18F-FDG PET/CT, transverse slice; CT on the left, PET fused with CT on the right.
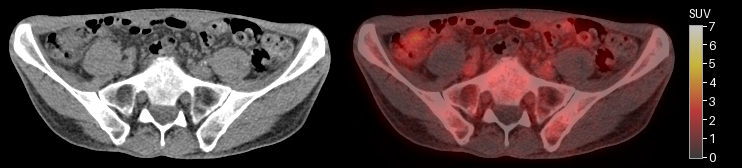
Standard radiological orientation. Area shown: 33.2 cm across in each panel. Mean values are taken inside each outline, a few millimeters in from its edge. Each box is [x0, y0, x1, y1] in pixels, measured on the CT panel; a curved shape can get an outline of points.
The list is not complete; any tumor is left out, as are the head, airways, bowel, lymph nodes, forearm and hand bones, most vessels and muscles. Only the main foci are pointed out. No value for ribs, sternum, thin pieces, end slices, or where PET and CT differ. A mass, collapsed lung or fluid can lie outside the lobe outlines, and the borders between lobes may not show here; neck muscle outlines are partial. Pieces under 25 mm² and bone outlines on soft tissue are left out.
Pelvis.
| Structure | Location | Uptake |
|---|---|---|
| left iliac artery | [205, 58, 210, 63] | - |
| right iliac artery | [124, 47, 135, 59] | - |
| left iliac vein | [191, 64, 212, 79] | - |
| right iliac vein | [119, 60, 132, 74] | - |
| left deep back muscles | [167, 129, 194, 154] | SUVmean 0.7 |
| right deep back muscles | [128, 124, 157, 153] | SUVmean 0.7 |
| left gluteus maximus | [221, 120, 274, 147] | SUVmean 0.6 |
| right gluteus maximus | [79, 124, 104, 139] | - |
| left gluteus medius | outline 316,64 321,66 317,80 292,107 255,122 236,125 238,118 255,101 291,83 | SUVmean 0.6 |
| right gluteus medius | outline 27,64 83,106 94,122 67,116 51,107 28,76 | SUVmean 0.6 |
| left iliopsoas | [211, 47, 286, 90] | SUVmean 0.7 |
| right iliopsoas | [54, 40, 121, 90] | SUVmean 0.6 |
| left ilium | outline 310,27 315,27 323,35 323,54 297,76 253,99 227,124 214,147 202,150 196,132 205,120 224,105 231,91 260,91 277,80 298,56 | SUVmean 1.4 |
| right ilium | outline 21,23 30,24 38,50 59,77 79,91 95,92 98,99 129,126 123,142 113,142 77,97 38,66 19,56 14,50 14,34 | SUVmean 1.4 |
| sacrum | [99, 57, 229, 123] and outline 144,109 149,112 156,123 162,126 172,123 180,111 186,125 173,123 163,132 162,139 161,131 157,125 150,120 147,122 139,120 | SUVmean 1.7 |